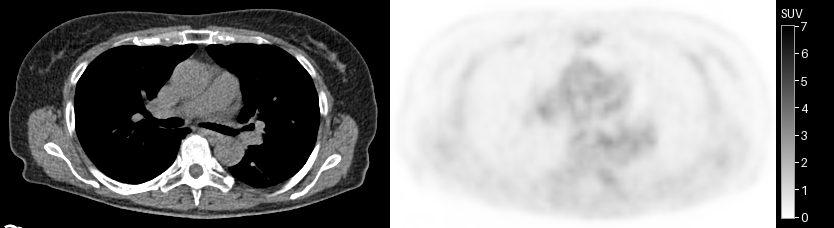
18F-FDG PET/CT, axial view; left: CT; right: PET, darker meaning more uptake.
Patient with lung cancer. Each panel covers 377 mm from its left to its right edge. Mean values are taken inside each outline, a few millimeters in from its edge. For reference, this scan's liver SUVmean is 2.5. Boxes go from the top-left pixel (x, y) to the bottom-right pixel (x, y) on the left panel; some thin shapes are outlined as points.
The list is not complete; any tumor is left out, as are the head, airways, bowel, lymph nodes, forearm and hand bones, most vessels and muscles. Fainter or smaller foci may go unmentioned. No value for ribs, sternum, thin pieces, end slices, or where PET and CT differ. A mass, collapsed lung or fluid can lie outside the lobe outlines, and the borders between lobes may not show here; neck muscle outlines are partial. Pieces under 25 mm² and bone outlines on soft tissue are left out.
The slice passes through the chest.
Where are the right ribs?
At (112, 37) to (141, 46) and (72, 63) to (85, 84) and (67, 103) to (74, 134) and outline (178, 158) (178, 168) (163, 183) (135, 193) (119, 193) (99, 181) (93, 173) (98, 172) (123, 185) (142, 185) (168, 170).
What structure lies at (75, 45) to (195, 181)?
Right upper lobe, SUVmean 0.5, well below the liver.
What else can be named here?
Right lower lobe: outline (184, 128) (189, 131) (180, 138) (174, 159) (165, 170) (137, 184) (121, 181) (139, 168) (152, 149) (173, 129); SUVmean 0.6, well below the liver
Left ribs: (258, 37) to (268, 44) and (298, 57) to (314, 76) and (320, 92) to (326, 114) and outline (317, 146) (316, 156) (299, 181) (285, 191) (272, 194) (282, 189) (303, 168) (313, 149) and (213, 161) to (233, 185)
Left upper lobe: (207, 45) to (319, 165); SUVmean 0.5, well below the liver
Left scapula: outline (334, 154) (340, 157) (339, 161) (323, 170) (305, 193) (292, 198) (293, 194) (302, 191) (313, 181) (327, 158)
Right scapula: outline (47, 143) (58, 146) (75, 172) (83, 179) (97, 182) (98, 186) (78, 178) (64, 159) (49, 153) (45, 149)
Left deep back muscles: (201, 188) to (234, 207); SUVmean 1.1
Vertebrae (parts of two levels): (161, 137) to (229, 191) and (192, 189) to (200, 204); SUVmean 1.5
Left lower lobe: (229, 145) to (302, 187); SUVmean 0.8, well below the liver
Pulmonary artery: (181, 72) to (239, 116) and (247, 134) to (260, 144); SUVmean 1.6, below the liver
Sternum: (181, 30) to (214, 43)
Right deep back muscles: (158, 186) to (191, 205); SUVmean 1.2
Aorta: (173, 60) to (208, 94) and (215, 138) to (243, 165); SUVmean 1.7, below the liver